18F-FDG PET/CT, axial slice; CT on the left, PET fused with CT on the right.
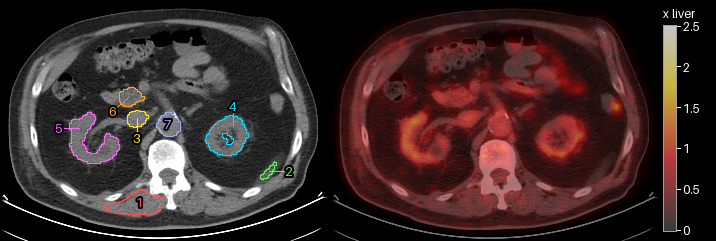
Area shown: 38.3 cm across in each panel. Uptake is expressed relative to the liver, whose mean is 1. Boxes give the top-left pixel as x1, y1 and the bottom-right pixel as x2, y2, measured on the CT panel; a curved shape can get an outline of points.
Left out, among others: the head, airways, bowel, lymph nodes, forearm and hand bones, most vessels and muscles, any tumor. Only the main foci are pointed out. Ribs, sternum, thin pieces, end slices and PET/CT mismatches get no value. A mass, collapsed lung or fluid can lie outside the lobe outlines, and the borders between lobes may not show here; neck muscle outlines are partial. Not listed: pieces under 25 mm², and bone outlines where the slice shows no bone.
Abdomen.
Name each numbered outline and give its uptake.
1: right paraspinal muscles, about 0.4 x liver
2: spleen
3: IVC, about 0.9 x liver
4: left kidney, about 0.8 x liver
5: right kidney, about 1.0 x liver
6: pancreas, about 0.8 x liver
7: aorta, about 0.9 x liver
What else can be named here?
Left adrenal: x1=186 y1=103 x2=201 y2=115
Portal or splenic vein: x1=161 y1=84 x2=173 y2=91
Left paraspinal muscles: x1=178 y1=185 x2=235 y2=213; about 0.4 x liver
Vertebrae (parts of two levels): x1=137 y1=140 x2=189 y2=194 and outline 177,183 181,184 184,189 179,189 172,194 172,202 175,207 171,209 167,207 168,199 166,195 163,192 157,192 157,189 161,185 170,190; about 0.9 x liver
Right ribs: x1=32 y1=85 x2=39 y2=96 and x1=31 y1=125 x2=36 y2=146 and x1=60 y1=183 x2=79 y2=197 and x1=105 y1=193 x2=126 y2=200
Left ribs: x1=281 y1=78 x2=292 y2=92 and x1=292 y1=132 x2=301 y2=154 and x1=203 y1=181 x2=221 y2=189 and x1=243 y1=187 x2=260 y2=197